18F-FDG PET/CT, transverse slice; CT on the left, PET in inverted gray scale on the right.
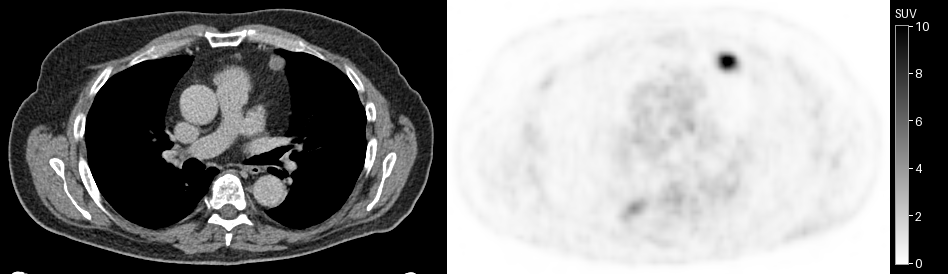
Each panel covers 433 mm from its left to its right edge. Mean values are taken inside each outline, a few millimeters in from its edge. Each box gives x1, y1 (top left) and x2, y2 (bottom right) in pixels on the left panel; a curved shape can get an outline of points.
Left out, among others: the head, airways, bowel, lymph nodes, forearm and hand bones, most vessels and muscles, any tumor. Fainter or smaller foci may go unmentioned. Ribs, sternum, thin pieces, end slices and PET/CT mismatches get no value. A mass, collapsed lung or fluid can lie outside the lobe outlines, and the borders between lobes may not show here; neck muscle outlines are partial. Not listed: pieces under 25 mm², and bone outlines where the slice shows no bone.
Chest.
The left lower lobe is at x1=266 y1=164 x2=359 y2=228 and x1=269 y1=169 x2=282 y2=176, SUVmean 0.6. The right lower lobe is at x1=97 y1=167 x2=217 y2=228, SUVmean 0.7. The left upper lobe is at x1=281 y1=50 x2=365 y2=171, SUVmean 0.5. Right upper lobe, x1=86 y1=57 x2=191 y2=182, SUVmean 0.5. Aorta x1=180 y1=84 x2=217 y2=123 and x1=254 y1=175 x2=285 y2=206: SUVmean 1.6. Pulmonary artery x1=186 y1=67 x2=247 y2=157 and x1=289 y1=163 x2=294 y2=168: SUVmean 1.8. Left deep back muscles x1=234 y1=227 x2=273 y2=246: SUVmean 0.8. The right deep back muscles are at x1=183 y1=226 x2=223 y2=243, SUVmean 1.1. The left scapula is at outline 390,153 395,155 394,163 383,181 378,199 368,209 368,205 377,194 382,179 383,162. The right scapula is at outline 53,158 63,163 67,191 74,201 89,214 89,218 83,215 66,193 63,179 50,164 50,160. The sternum is at x1=206 y1=31 x2=245 y2=46. The vertebrae (parts of two levels) are at x1=211 y1=175 x2=245 y2=210 and x1=208 y1=215 x2=251 y2=230 and x1=226 y1=234 x2=230 y2=243, SUVmean 2.1. Right ribs: x1=131 y1=55 x2=147 y2=65 and x1=91 y1=70 x2=110 y2=94 and x1=74 y1=115 x2=83 y2=140 and outline 80,161 83,161 90,170 99,192 100,205 108,214 101,210 87,191 80,173. Left ribs: x1=314 y1=52 x2=324 y2=59 and x1=348 y1=69 x2=364 y2=89 and x1=366 y1=104 x2=374 y2=120 and x1=365 y1=140 x2=374 y2=176.
There is a focus of increased uptake in the chest, left of the midline, next to the left upper lobe (peak above SUV 10, the top of the scale), at x1=271 y1=53 x2=290 y2=70. Focal uptake in the right lung field, in or next to the right lower lobe, at x1=183 y1=204 x2=192 y2=212: peak SUV 4.5 in this picture.